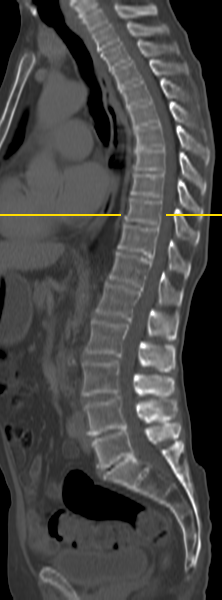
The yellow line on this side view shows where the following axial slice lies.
The line runs through the body of T10.
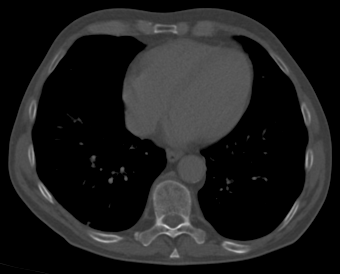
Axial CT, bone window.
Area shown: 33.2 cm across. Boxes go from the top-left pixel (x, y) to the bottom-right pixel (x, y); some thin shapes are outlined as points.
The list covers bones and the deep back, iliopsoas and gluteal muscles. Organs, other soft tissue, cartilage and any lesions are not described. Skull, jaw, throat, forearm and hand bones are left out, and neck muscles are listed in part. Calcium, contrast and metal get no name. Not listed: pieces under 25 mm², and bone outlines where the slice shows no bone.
Structures:
Part of T9: (170, 248) to (179, 256)
T10 vertebra: (140, 180) to (205, 246)
Left 6th rib: (271, 54) to (288, 75)
Left 7th rib: (301, 104) to (310, 126)
Left 8th rib: (306, 150) to (313, 170)
Left 9th rib: (278, 202) to (297, 230)
Left 10th rib: (221, 241) to (248, 252)
Right 6th rib: (49, 53) to (62, 73)
Right 7th rib: (29, 100) to (36, 121)
Right 8th rib: (29, 145) to (34, 166)
Right 9th rib: (38, 184) to (52, 203)
Right 10th rib: (90, 233) to (122, 243) and (134, 233) to (140, 238)
Sternum: (152, 24) to (180, 33)
Left deep back muscles: (180, 237) to (219, 255)
Right deep back muscles: (127, 237) to (169, 255)